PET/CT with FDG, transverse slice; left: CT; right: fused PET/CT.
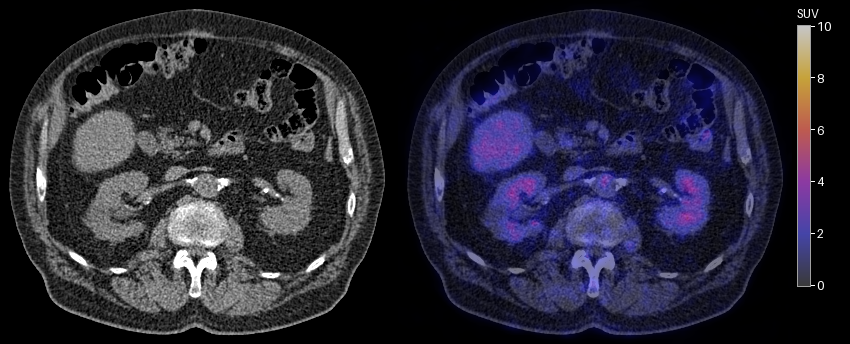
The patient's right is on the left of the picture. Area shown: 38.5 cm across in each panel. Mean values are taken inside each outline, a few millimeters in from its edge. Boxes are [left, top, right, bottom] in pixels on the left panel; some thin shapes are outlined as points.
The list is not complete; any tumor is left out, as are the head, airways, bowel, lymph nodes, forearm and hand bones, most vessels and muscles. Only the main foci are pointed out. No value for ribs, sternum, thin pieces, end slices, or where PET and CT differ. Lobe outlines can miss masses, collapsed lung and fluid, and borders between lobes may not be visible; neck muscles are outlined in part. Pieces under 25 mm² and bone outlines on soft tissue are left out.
Abdominal level.
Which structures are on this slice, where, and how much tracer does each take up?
Anatomy and uptake:
Left kidney: [260, 169, 311, 233]; SUVmean 2.6
Right kidney: [84, 172, 148, 240]; SUVmean 2.2
Liver: [73, 110, 134, 171]; SUVmean 2.6
Pancreas: [160, 127, 194, 157]
Aorta: [194, 174, 220, 197]; SUVmean 2.0
Inferior vena cava: [166, 166, 186, 179]
Left deep back muscles: [204, 264, 271, 313]; SUVmean 0.8
Right deep back muscles: [117, 266, 185, 308]; SUVmean 0.9
Left psoas: [227, 221, 240, 250]; SUVmean 1.4
Right psoas: [150, 218, 165, 246]
Vertebrae (parts of two levels): [177, 204, 197, 216] and [174, 251, 186, 268] and [209, 252, 216, 268] and outline 183,257 189,258 195,269 203,258 208,258 211,263 209,268 204,266 200,271 200,293 197,296 190,296 189,293 192,283 189,269 185,265 178,265
Right ribs: [37, 169, 45, 199] and [69, 251, 86, 265] and [110, 267, 125, 273]
Left ribs: [344, 147, 353, 162] and [349, 192, 354, 214] and [307, 255, 323, 271] and [263, 274, 279, 277]